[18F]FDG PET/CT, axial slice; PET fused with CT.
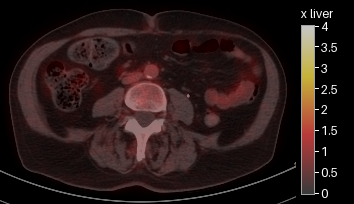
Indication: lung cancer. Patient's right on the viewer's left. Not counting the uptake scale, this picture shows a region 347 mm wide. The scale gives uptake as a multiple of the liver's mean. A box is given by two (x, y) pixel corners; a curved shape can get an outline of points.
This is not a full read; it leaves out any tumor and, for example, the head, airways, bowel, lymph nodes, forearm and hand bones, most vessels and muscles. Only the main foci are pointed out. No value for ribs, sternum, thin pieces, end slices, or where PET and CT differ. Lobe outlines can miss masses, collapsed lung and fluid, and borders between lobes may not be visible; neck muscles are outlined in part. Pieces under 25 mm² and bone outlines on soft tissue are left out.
The slice passes through the abdomen.
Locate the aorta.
At (144, 65)-(157, 78).
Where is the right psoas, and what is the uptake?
At (94, 89)-(123, 115); mean uptake 0.3 times the liver's.
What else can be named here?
Vertebra: (125, 83)-(165, 111) and outline (131, 120) (142, 128) (155, 121) (161, 123) (160, 129) (152, 132) (146, 139) (143, 156) (139, 160) (137, 138) (133, 132) (125, 129); mean uptake 0.7 times the liver's
Right deep back muscles: (91, 130)-(134, 170); mean uptake 0.3 times the liver's
Left psoas: (169, 90)-(191, 122); mean uptake 0.2 times the liver's
Inferior vena cava: (122, 72)-(141, 83)
Left deep back muscles: (149, 133)-(195, 173); mean uptake 0.3 times the liver's